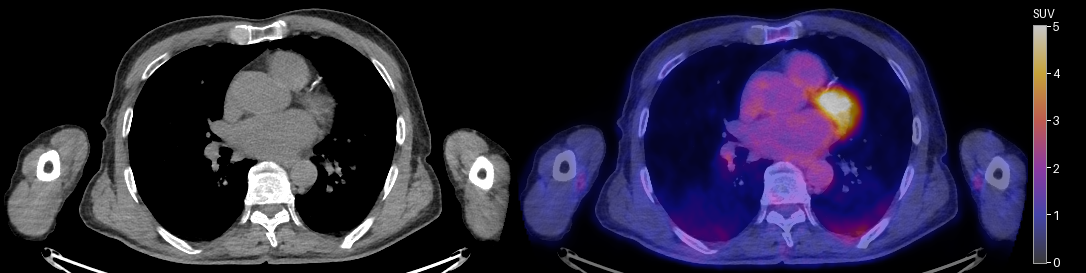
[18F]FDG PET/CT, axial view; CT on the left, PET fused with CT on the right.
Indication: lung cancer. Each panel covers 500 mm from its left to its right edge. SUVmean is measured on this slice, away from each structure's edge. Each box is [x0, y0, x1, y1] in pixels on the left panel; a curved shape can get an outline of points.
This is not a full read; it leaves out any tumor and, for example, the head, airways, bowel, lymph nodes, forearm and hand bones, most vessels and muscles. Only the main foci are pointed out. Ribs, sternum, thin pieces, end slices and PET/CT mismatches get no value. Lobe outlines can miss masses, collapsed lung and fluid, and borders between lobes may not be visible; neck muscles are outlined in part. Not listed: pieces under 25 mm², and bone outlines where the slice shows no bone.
The slice passes through the chest.
Lower lobe of the left lung [295, 145, 385, 234]: mean SUV 1.1. Lower lobe of the right lung, [154, 158, 254, 241], mean SUV 1.1. The middle lobe of the right lung is at [201, 127, 214, 149]. The upper lobe of the left lung is at [271, 36, 396, 175], mean SUV 0.5. The upper lobe of the right lung is at [129, 42, 267, 214], mean SUV 0.5. The heart muscle is at [302, 91, 336, 122], peak above the display maximum of SUV 5. The left atrium is at [239, 111, 314, 157], mean SUV 1.9. Right ventricle [269, 52, 308, 87]: mean SUV 1.9. Aorta [232, 71, 280, 112] and [291, 159, 317, 187]: mean SUV 2.0. Left paraspinal muscles [277, 226, 315, 249]: mean SUV 0.9. The right paraspinal muscles are at [229, 226, 265, 249], mean SUV 0.9. Left humerus [469, 156, 493, 188]: mean SUV 0.5. Right humerus [37, 150, 60, 180]: mean SUV 0.5. Sternum at [246, 23, 279, 43]. Vertebrae (parts of three levels) at [247, 169, 291, 204] and [254, 212, 264, 216] and [251, 216, 288, 231] and [267, 233, 276, 246]. Right ribs: [142, 55, 166, 79] and [123, 109, 131, 136] and [125, 169, 137, 202] and [243, 200, 250, 221] and [160, 230, 200, 253]. Left ribs at [373, 60, 394, 90] and [396, 118, 404, 144] and [383, 167, 396, 198] and [288, 200, 298, 223] and [341, 221, 370, 247].